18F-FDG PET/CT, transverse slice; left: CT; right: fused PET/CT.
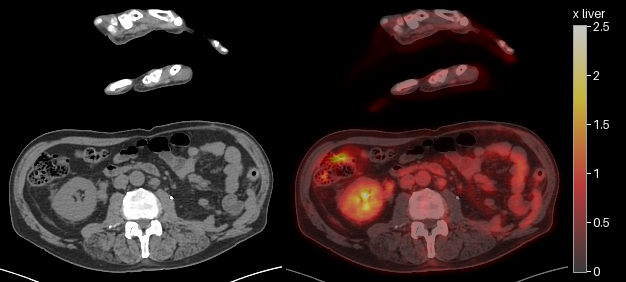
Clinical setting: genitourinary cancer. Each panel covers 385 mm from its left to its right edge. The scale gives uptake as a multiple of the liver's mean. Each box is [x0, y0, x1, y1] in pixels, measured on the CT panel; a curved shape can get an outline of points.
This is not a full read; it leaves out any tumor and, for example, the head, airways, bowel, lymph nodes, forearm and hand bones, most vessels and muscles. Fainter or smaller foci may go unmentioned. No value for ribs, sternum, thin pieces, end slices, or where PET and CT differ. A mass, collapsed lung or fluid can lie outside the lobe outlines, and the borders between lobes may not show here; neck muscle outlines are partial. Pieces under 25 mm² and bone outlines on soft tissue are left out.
Abdominal level.
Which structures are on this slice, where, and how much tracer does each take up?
Right kidney [52, 177, 95, 220]: about 1.2 x liver. Aorta [129, 171, 143, 185]: about 0.7 x liver. The IVC is at [114, 175, 127, 188], about 0.7 x liver. Left paraspinal muscles, [150, 227, 205, 258], about 0.2 x liver. Right paraspinal muscles, [88, 233, 139, 262], about 0.2 x liver. Left psoas muscle [157, 191, 176, 219]: about 0.2 x liver. Right psoas muscle [107, 193, 121, 224]: about 0.2 x liver. The vertebrae (parts of two levels) are at [124, 191, 157, 218] and [152, 221, 161, 234] and [126, 222, 136, 237] and outline 134,226 137,227 142,236 147,234 147,230 151,226 156,230 156,234 151,233 148,237 148,255 146,257 142,256 140,238 137,235 130,235, about 0.4 x liver.
On PET there is increased uptake at [77, 192, 81, 198], in or next to the right kidney (up to 2.4 x liver).